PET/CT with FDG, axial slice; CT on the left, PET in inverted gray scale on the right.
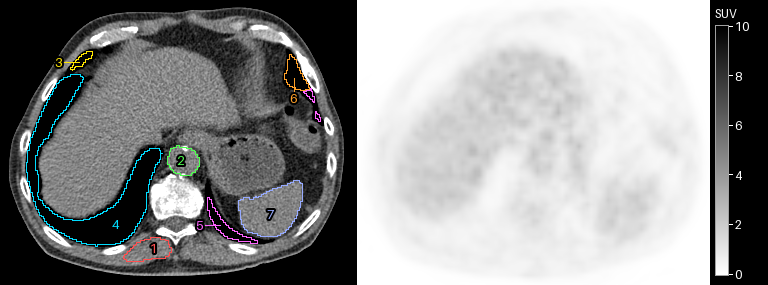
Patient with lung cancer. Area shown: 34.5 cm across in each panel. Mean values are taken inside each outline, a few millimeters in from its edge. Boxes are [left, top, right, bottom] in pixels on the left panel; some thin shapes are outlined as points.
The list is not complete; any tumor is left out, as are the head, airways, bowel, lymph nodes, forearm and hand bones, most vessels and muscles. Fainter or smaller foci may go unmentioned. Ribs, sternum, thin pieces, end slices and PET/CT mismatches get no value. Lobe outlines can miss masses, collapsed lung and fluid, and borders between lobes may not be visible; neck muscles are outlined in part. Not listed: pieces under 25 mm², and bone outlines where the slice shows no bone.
Lower chest and upper abdomen.
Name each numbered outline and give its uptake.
1: right deep back muscles, SUVmean 0.6
2: aorta, SUVmean 1.7
3: right middle lobe
4: right lower lobe, SUVmean 0.5
5: left lower lobe
6: left upper lobe
7: spleen, SUVmean 1.5
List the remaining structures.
Liver: [38, 46, 226, 216]; SUVmean 1.8
Stomach: [207, 125, 285, 195]; SUVmean 0.9
Inferior vena cava: [138, 130, 160, 144]; SUVmean 1.5
Left deep back muscles: [181, 237, 235, 263]; SUVmean 0.7
Vertebra: [151, 183, 203, 218] and [156, 227, 195, 243]; SUVmean 1.2
Right ribs: [43, 79, 55, 99] and [21, 130, 29, 150] and [21, 177, 29, 199] and [43, 225, 69, 246] and [103, 245, 123, 253]
Left ribs: [304, 69, 319, 92] and [324, 117, 332, 133] and [327, 153, 336, 175] and [297, 210, 320, 235] and [229, 245, 257, 253]